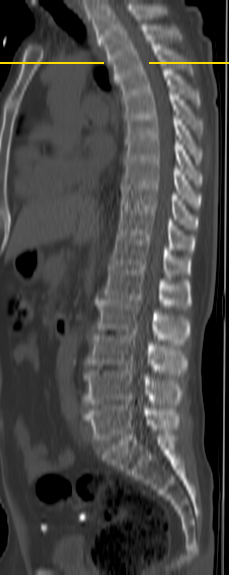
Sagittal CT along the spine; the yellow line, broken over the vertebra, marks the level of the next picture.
Level: T4.
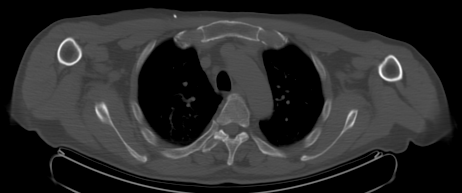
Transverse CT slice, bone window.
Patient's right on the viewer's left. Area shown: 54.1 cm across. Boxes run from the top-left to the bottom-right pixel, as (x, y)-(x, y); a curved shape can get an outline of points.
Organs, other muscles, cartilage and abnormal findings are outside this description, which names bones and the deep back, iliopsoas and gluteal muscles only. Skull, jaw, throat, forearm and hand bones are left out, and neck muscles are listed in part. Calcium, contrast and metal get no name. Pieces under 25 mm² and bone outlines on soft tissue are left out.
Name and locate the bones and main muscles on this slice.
| Structure | Location |
|---|---|
| T4 vertebra | (217, 96)-(248, 127) and outline (244, 136) (247, 136) (247, 139) (238, 145) (232, 162) (228, 164) (229, 151) (225, 143) (219, 138) (237, 139) |
| part of T5 | (202, 130)-(227, 151) and (235, 132)-(246, 138) |
| left 2nd rib | (311, 54)-(325, 78) |
| left 3rd rib | (322, 100)-(330, 121) |
| left 4th rib | (304, 129)-(319, 146) |
| left 5th rib | (252, 136)-(282, 156) |
| right 2nd rib | (136, 41)-(154, 69) |
| right 3rd rib | (132, 102)-(140, 121) |
| right 4th rib | (142, 129)-(154, 144) |
| right 5th rib | outline (214, 121) (217, 127) (200, 149) (175, 158) (162, 153) (190, 145) (202, 136) |
| sternum | (200, 20)-(261, 42) |
| left humerus | (378, 55)-(402, 81) |
| right humerus | (57, 37)-(81, 65) |
| left scapula | outline (354, 109) (357, 114) (352, 126) (330, 147) (311, 159) (303, 160) (301, 158) (304, 155) (316, 155) (328, 147) (340, 134) (347, 115) |
| right scapula | outline (101, 102) (106, 105) (110, 119) (123, 140) (137, 153) (144, 155) (145, 161) (136, 159) (114, 129) (100, 121) (95, 106) |
| left deep back muscles | (236, 144)-(262, 165) |
| right deep back muscles | (197, 145)-(226, 164) |